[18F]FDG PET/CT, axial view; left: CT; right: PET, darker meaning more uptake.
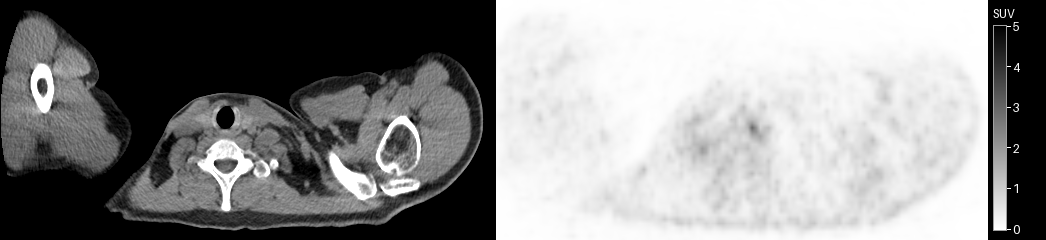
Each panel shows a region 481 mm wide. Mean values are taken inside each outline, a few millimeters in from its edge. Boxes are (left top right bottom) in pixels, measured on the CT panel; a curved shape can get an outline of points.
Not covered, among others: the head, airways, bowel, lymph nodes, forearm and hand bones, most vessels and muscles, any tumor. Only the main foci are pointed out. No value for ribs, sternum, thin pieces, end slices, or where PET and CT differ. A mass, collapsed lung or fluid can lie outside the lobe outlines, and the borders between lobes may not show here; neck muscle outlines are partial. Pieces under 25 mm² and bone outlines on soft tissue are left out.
Lower neck and top of the chest.
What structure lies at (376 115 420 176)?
Left humerus, SUVmean about 0.4.
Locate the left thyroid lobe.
At (241 114 251 128).
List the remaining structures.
Vertebrae (parts of two levels): outline 221,140 233,141 244,152 256,154 254,157 250,153 242,154 243,159 248,158 253,165 238,174 231,184 228,210 221,207 223,189 217,178 196,162 189,162 189,158 196,157 and (254 160 268 176); SUVmean about 0.9
Left rib: (270 160 277 167)
Right thyroid lobe: (201 113 212 126)
Right deep back muscles: (183 174 216 204); SUVmean about 0.5
Left scapula: (381 175 418 196); SUVmean about 0.4
Left clavicle: (329 153 375 199); SUVmean about 0.8
Left deep back muscles: (232 178 263 207); SUVmean about 0.6
Right humerus: (31 63 53 113); SUVmean about 0.4